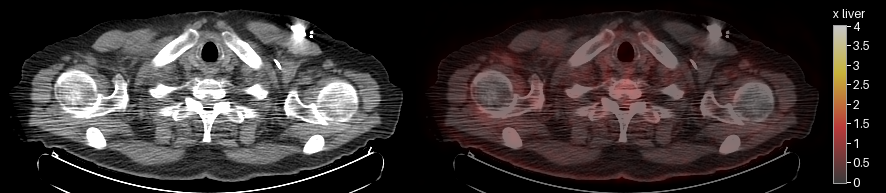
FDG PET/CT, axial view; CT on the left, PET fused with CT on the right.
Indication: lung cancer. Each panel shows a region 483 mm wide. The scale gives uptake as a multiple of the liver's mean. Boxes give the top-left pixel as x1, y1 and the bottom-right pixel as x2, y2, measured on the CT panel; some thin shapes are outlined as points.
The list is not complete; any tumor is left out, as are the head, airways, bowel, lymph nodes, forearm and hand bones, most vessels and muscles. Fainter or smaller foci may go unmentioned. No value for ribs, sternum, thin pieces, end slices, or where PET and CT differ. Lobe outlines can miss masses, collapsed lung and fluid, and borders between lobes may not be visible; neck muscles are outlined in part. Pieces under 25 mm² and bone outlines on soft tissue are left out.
Lower neck and top of the chest.
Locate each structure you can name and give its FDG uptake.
Left thyroid lobe at x1=222 y1=49 x2=229 y2=65. Right thyroid lobe at x1=188 y1=54 x2=198 y2=66. Left deep back muscles, x1=213 y1=116 x2=237 y2=142, mean uptake 0.3 times the liver's. The right deep back muscles are at x1=175 y1=115 x2=201 y2=139, mean uptake 0.3 times the liver's. Left clavicle, x1=227 y1=36 x2=261 y2=68, mean uptake 0.2 times the liver's. The right clavicle is at x1=154 y1=31 x2=196 y2=66, mean uptake 0.3 times the liver's. Left humerus x1=315 y1=81 x2=357 y2=124: mean uptake 0.1 times the liver's. Right humerus, x1=56 y1=70 x2=98 y2=118, mean uptake 0.2 times the liver's. Left scapula, x1=285 y1=91 x2=326 y2=125 and x1=304 y1=134 x2=324 y2=152, mean uptake 0.2 times the liver's. The right scapula is at x1=86 y1=82 x2=127 y2=117 and x1=86 y1=127 x2=105 y2=147, mean uptake 0.4 times the liver's. Vertebrae (parts of two levels), x1=193 y1=79 x2=224 y2=98 and x1=173 y1=99 x2=200 y2=119 and x1=215 y1=102 x2=242 y2=122 and outline 190,106 200,107 204,111 212,111 214,108 222,109 223,111 216,115 211,124 208,141 203,140 204,123 202,118, mean uptake 0.7 times the liver's. Right ribs at x1=149 y1=83 x2=171 y2=97 and x1=159 y1=102 x2=182 y2=115. The left ribs are at x1=247 y1=81 x2=268 y2=98 and x1=235 y1=104 x2=256 y2=117.